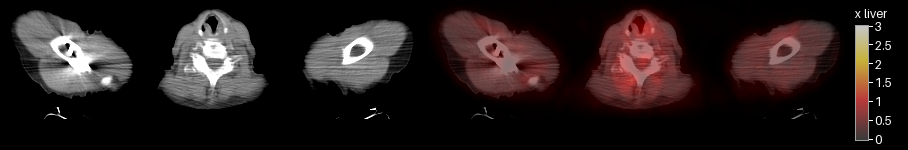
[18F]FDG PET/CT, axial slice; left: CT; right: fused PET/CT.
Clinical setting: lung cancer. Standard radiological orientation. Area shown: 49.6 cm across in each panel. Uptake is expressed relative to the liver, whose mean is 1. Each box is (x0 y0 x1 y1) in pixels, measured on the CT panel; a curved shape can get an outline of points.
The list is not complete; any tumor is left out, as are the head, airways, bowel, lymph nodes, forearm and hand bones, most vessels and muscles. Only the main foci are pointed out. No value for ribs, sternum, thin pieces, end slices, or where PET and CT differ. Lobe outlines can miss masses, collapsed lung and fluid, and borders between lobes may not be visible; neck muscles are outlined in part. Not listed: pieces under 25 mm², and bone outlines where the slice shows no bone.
The slice passes through the lower neck.
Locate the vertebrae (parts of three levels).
At (194 42 225 54) and outline 192,53 202,57 212,70 219,68 226,58 240,58 233,64 232,69 220,75 212,86 207,75 195,66 and (206 53 224 58) and (184 67 194 71).
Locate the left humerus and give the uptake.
At (343 37 373 63); mean uptake 0.4 times the liver's.
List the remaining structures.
Left deep back muscles (part): (218 76 235 95); mean uptake 0.6 times the liver's
Right deep back muscles (part): (187 74 206 94); mean uptake 0.9 times the liver's
Right humerus: (50 36 89 71); mean uptake 0.4 times the liver's